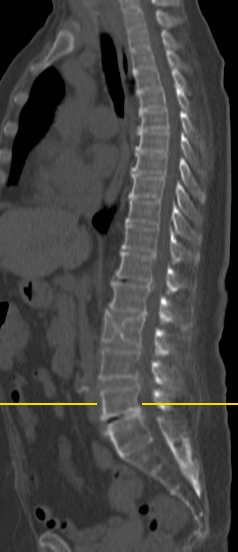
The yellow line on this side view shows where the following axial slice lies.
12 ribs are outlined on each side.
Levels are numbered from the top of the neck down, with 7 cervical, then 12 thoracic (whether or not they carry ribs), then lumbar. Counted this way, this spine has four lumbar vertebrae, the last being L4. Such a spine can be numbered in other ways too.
The line runs through the body of L4.
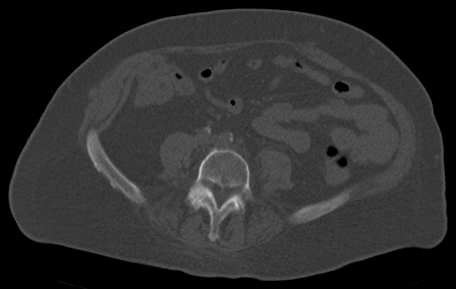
CT, axial slice, bone window.
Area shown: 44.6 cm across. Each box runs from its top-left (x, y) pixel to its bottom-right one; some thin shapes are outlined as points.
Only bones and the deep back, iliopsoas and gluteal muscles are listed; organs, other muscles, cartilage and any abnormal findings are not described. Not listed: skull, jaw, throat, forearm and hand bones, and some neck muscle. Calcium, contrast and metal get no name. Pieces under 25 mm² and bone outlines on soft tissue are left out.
L4 vertebra: (191, 149) to (251, 199) and outline (205, 189) (211, 192) (217, 208) (231, 197) (239, 208) (238, 211) (229, 211) (219, 222) (215, 239) (209, 238) (211, 216) (208, 209) (194, 208). Left ilium: outline (349, 188) (352, 193) (347, 201) (324, 215) (308, 221) (289, 221) (289, 216) (297, 209) (332, 199). Right ilium at outline (91, 128) (98, 131) (99, 142) (110, 161) (126, 179) (141, 189) (145, 199) (142, 204) (128, 198) (94, 167) (86, 150) (86, 134). Left deep back muscles: (223, 211) to (278, 251). Right deep back muscles at (148, 199) to (207, 244). Left psoas: (260, 149) to (290, 190). Right psoas at (162, 132) to (195, 174).